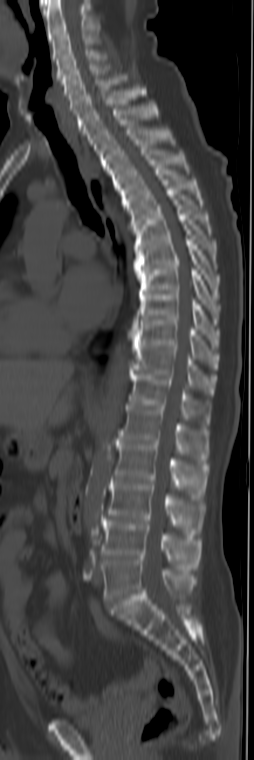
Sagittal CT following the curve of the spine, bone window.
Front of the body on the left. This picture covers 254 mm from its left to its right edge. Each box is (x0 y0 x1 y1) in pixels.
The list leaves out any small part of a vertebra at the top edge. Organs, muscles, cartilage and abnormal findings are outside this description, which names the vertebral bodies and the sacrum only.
The vertebral bodies shown are:
C2: (46 0 66 39) (cut by the top edge)
C3: (52 35 70 54)
C4: (56 54 75 74)
C5: (62 70 80 89)
C6: (69 85 86 101)
C7: (76 100 94 120)
T1: (83 120 106 140)
T2: (96 138 120 159)
T3: (108 155 132 181)
T4: (119 175 146 201)
T5: (130 195 159 219)
T6: (137 218 169 244)
T7: (142 245 177 269)
T8: (142 270 178 291)
T9: (143 295 178 319)
T10: (140 320 177 344)
T11: (137 345 175 374)
T12: (131 375 169 405)
L1: (125 410 162 439)
L2: (116 445 157 479)
L3: (110 485 152 516)
L4: (102 520 148 554)
L5: (103 563 142 596)
Sacrum and coccyx: (110 590 220 739)